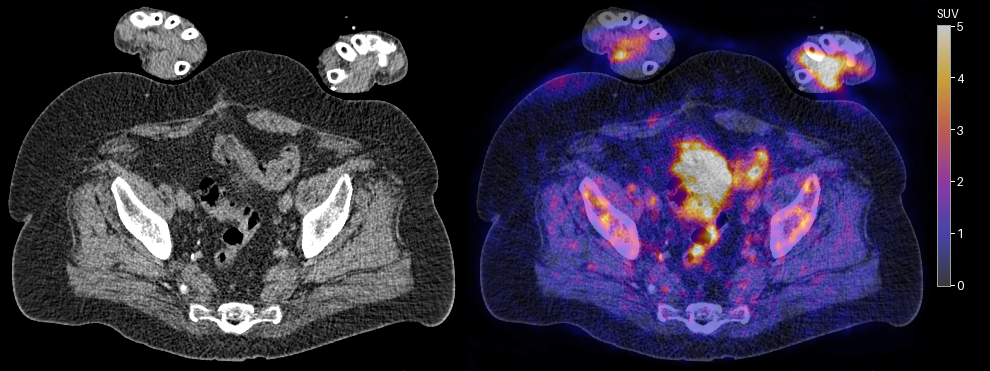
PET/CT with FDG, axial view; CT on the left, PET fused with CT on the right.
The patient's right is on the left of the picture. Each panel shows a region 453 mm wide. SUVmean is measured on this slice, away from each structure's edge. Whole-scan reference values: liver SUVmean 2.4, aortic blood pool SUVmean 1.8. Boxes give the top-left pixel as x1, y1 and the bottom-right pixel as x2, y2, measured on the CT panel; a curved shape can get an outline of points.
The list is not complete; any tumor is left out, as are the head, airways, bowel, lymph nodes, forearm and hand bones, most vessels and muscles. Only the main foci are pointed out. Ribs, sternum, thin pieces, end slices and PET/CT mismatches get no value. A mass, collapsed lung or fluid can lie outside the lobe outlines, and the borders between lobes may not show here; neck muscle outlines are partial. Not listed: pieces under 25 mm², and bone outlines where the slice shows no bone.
Pelvis.
| Structure | Location | Uptake |
|---|---|---|
| left iliac artery | x1=284 y1=187 x2=291 y2=198 | - |
| right iliac artery | x1=176 y1=187 x2=186 y2=206 | - |
| left iliac vein | x1=278 y1=195 x2=291 y2=210 | - |
| right iliac vein | x1=184 y1=196 x2=192 y2=209 | - |
| left gluteus maximus | x1=283 y1=267 x2=409 y2=329 | SUVmean 1.0 |
| right gluteus maximus | x1=70 y1=267 x2=189 y2=329 | SUVmean 1.0 |
| left gluteus medius | x1=315 y1=188 x2=395 y2=278 | SUVmean 1.2 |
| right gluteus medius | x1=76 y1=191 x2=140 y2=269 | SUVmean 1.2 |
| left gluteus minimus | outline 364,182 372,185 372,194 362,223 342,246 332,249 332,242 352,217 356,191 | SUVmean 1.0 |
| right gluteus minimus | outline 98,182 108,188 115,214 145,247 145,254 113,232 95,194 | SUVmean 1.2 |
| left iliopsoas | x1=295 y1=158 x2=362 y2=209 | SUVmean 1.2 |
| right iliopsoas | outline 115,165 137,173 152,184 168,187 172,193 169,214 163,217 150,209 125,180 112,174 110,168 | SUVmean 1.6 |
| left ilium | x1=303 y1=175 x2=351 y2=257 | SUVmean 2.3 |
| right ilium | x1=112 y1=178 x2=171 y2=258 | SUVmean 2.4 |
| sacrum | x1=190 y1=302 x2=280 y2=332 | SUVmean 1.1 |
A focus of increased uptake lies in or next to an elbow, forearm or hand, at x1=332 y1=51 x2=379 y2=86; peak above SUV 5, the top of the scale.
There is increased uptake outside the named organs at x1=223 y1=244 x2=234 y2=255 and x1=147 y1=51 x2=156 y2=58 (highest among them: peak above SUV 5, the top of the scale). Uptake is also increased at x1=205 y1=143 x2=263 y2=218, x1=278 y1=166 x2=292 y2=179, x1=238 y1=226 x2=248 y2=240 and x1=291 y1=152 x2=298 y2=159 (highest among them: peak above SUV 5, the top of the scale).